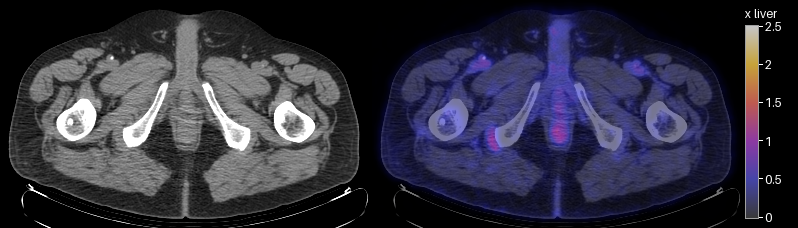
[18F]FDG PET/CT, transverse slice; CT on the left, PET fused with CT on the right.
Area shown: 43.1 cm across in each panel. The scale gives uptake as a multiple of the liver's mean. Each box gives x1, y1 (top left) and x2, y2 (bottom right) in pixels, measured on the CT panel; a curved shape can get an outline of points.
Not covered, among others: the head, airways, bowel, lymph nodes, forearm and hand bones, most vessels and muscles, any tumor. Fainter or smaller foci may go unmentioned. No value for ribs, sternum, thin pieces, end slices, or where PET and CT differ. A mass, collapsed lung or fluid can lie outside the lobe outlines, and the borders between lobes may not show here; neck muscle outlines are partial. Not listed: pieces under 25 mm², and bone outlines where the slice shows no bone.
Pelvis.
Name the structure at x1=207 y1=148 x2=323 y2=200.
Left gluteus maximus, mean uptake 0.2 times the liver's.
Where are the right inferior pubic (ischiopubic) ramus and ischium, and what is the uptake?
Outline 164,83 167,83 165,95 145,139 138,145 128,146 123,130 148,111; mean uptake 0.2 times the liver's.
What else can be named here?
Right iliopsoas: x1=79 y1=84 x2=91 y2=98
Right femur: x1=56 y1=99 x2=96 y2=140; mean uptake 0.4 times the liver's
Left inferior pubic (ischiopubic) ramus and ischium: outline 203,84 210,86 223,113 249,130 248,141 243,149 228,144 225,132 205,96; mean uptake 0.2 times the liver's
Right gluteus maximus: x1=48 y1=149 x2=166 y2=192; mean uptake 0.2 times the liver's
Left femur: x1=274 y1=101 x2=314 y2=142; mean uptake 0.2 times the liver's
Left iliopsoas: x1=279 y1=85 x2=291 y2=102